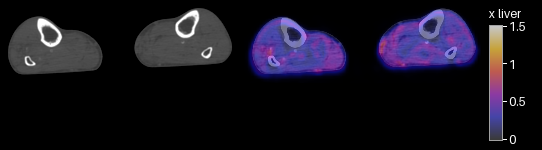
PET/CT with FDG, transverse slice (bone window); CT on the left, PET fused with CT on the right.
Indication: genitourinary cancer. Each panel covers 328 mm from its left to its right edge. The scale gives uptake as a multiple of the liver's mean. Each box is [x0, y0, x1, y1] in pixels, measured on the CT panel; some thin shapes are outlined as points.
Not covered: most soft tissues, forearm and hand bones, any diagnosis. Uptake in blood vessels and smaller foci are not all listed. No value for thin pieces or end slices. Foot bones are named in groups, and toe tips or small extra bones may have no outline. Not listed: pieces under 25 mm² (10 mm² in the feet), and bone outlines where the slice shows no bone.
Lower legs.
On this slice:
Left fibula: [201, 46, 212, 58]
Right fibula: [24, 56, 35, 66]
Left tibia: [175, 9, 199, 39]; about 0.2 x liver
Right tibia: [36, 18, 62, 48]; about 0.2 x liver